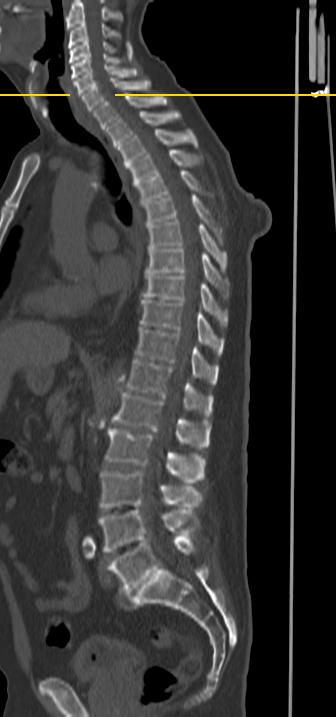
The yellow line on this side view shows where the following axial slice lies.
The line runs through the body of C7.
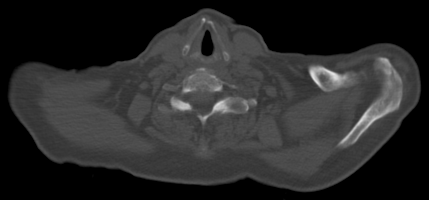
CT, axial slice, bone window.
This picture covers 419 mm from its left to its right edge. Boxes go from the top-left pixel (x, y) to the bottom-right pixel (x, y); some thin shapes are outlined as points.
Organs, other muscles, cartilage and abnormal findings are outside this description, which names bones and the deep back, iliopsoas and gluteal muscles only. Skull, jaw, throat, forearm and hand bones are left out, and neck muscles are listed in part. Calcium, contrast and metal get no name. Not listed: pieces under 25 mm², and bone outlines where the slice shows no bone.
| Structure | Location |
|---|---|
| C7 | (182, 67) to (237, 93) and (170, 97) to (191, 110) and (162, 83) to (180, 90) |
| part of T1 | outline (227, 97) (241, 97) (246, 100) (248, 110) (243, 113) (234, 111) (222, 113) (215, 110) (204, 122) (201, 121) (198, 116) (206, 116) (212, 109) (218, 109) (215, 103) and (159, 106) to (168, 111) |
| left rib 1 | (249, 99) to (255, 104) |
| left clavicle | (309, 66) to (363, 91) |
| left scapula | outline (380, 57) (389, 61) (400, 78) (399, 103) (372, 122) (352, 143) (339, 145) (379, 92) (372, 72) |
| left paraspinal muscles | (210, 117) to (244, 147) |
| right paraspinal muscles | (161, 114) to (192, 142) |